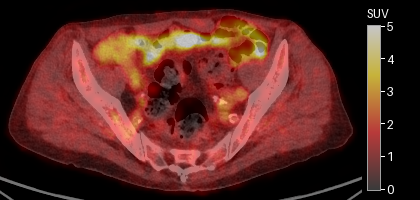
PET/CT with FDG, axial slice; PET fused with CT.
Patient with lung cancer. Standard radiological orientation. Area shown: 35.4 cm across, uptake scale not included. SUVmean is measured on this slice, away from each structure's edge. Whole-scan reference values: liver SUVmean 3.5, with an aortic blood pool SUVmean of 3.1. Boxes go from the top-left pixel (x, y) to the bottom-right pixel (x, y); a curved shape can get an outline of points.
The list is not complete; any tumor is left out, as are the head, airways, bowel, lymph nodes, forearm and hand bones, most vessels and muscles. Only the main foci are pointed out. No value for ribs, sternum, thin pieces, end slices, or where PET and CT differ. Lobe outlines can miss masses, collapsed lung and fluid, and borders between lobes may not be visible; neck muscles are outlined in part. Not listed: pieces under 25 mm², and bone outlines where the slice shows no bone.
The slice passes through the pelvis.
Anatomy and uptake:
Right iliac artery: (118, 59) to (135, 72)
Left external iliac vein: (227, 89) to (245, 100)
Right iliac vein: (128, 75) to (139, 88)
Right deep back muscles: (163, 173) to (174, 178)
Left gluteus maximus: outline (317, 115) (323, 116) (324, 124) (315, 139) (268, 155) (237, 171) (225, 172) (266, 138); SUVmean about 1.2
Right gluteus maximus: outline (33, 117) (61, 123) (94, 137) (135, 159) (150, 174) (141, 176) (103, 157) (55, 144) (32, 126); SUVmean about 1.2
Left gluteus medius: outline (304, 47) (313, 52) (324, 71) (324, 102) (311, 113) (264, 131) (274, 114) (303, 84); SUVmean about 1.2
Right gluteus medius: outline (49, 55) (55, 59) (55, 82) (62, 96) (87, 118) (108, 129) (109, 134) (97, 133) (73, 122) (47, 119) (32, 112) (31, 92) (39, 68); SUVmean about 1.3
Left gluteus minimus: outline (295, 44) (303, 47) (301, 77) (291, 96) (274, 108) (274, 101) (290, 78) (290, 49); SUVmean about 1.2
Right gluteus minimus: outline (64, 47) (68, 53) (71, 80) (97, 117) (78, 107) (58, 79) (58, 56); SUVmean about 1.2
Left iliopsoas: (237, 35) to (280, 88); SUVmean about 1.1
Right iliopsoas: (87, 57) to (126, 95); SUVmean about 1.2
Left ilium: outline (284, 39) (288, 50) (285, 85) (244, 144) (229, 158) (230, 140) (249, 96) (265, 80); SUVmean about 1.4
Right ilium: outline (74, 40) (95, 82) (118, 100) (138, 134) (141, 152) (137, 156) (118, 139) (102, 115) (78, 90) (72, 74); SUVmean about 1.6
Sacrum: outline (141, 133) (161, 149) (167, 166) (175, 162) (170, 151) (173, 149) (198, 151) (194, 164) (200, 166) (208, 158) (208, 151) (229, 134) (227, 158) (218, 161) (211, 169) (189, 172) (183, 181) (176, 171) (168, 167) (158, 170) (146, 159); SUVmean about 1.5
There is also increased uptake at (179, 35) to (200, 45) (peak over SUV 5, where the scale ends), outside the named organs.